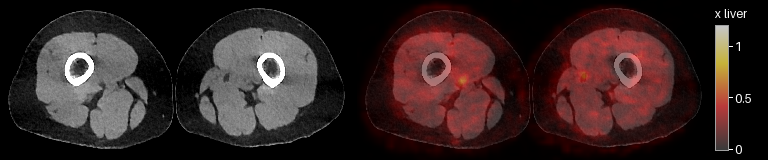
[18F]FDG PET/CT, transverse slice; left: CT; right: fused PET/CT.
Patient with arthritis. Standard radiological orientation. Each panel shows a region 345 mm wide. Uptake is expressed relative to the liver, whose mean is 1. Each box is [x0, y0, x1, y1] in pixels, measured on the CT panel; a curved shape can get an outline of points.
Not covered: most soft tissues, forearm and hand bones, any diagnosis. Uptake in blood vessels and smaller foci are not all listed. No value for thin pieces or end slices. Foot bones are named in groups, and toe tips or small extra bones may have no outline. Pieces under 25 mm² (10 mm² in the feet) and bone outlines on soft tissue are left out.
The slice passes through the thighs.
On this slice:
- Left femur: [257, 50, 285, 86]; mean uptake 0.1 times the liver's
- Right femur: [65, 50, 93, 85]; mean uptake 0.1 times the liver's